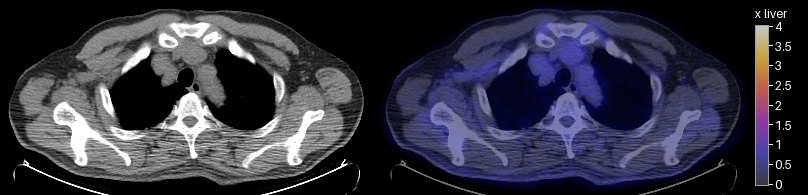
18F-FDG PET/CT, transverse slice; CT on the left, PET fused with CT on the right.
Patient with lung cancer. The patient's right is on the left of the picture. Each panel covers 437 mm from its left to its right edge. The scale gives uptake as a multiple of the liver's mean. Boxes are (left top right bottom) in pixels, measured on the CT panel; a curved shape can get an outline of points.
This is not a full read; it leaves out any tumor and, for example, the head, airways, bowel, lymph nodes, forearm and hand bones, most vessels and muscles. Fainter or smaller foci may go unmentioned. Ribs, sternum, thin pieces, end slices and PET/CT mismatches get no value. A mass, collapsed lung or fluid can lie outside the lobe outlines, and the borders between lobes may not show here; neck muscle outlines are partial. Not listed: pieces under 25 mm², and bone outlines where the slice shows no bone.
Chest.
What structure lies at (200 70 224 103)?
Aorta.
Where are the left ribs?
At (229 41 253 62) and (274 75 283 101) and (205 107 210 116) and (253 118 277 137).
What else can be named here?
Left clavicle: (203 30 222 43)
Right upper lobe: (111 58 186 129); mean uptake 0.3 times the liver's
Left scapula: outline 310,110 321,110 323,114 305,131 299,150 300,162 291,164 288,161 288,152 282,145 268,148 249,161 253,153 266,145 284,141 293,135 305,112; mean uptake 0.4 times the liver's
Right ribs: outline 146,48 149,50 144,59 123,73 122,70 129,60 139,51 and (101 89 112 115) and (113 128 143 139)
Left deep back muscles: (197 131 225 155); mean uptake 0.4 times the liver's
Right clavicle: (158 32 177 47); mean uptake 0.5 times the liver's
Left upper lobe: (209 51 274 129); mean uptake 0.2 times the liver's
Vertebrae (parts of two levels): (183 93 197 99) and outline 184,101 198,103 203,118 213,125 212,129 206,127 194,138 194,157 190,154 189,143 184,134 166,127 176,122 179,107
Right deep back muscles: (156 131 186 157); mean uptake 0.3 times the liver's
Sternum: (167 22 210 37)
Right scapula: outline 62,102 68,103 83,116 94,130 125,154 129,162 108,144 89,139 84,145 86,162 77,163 70,143 71,128 57,123 53,116 54,110; mean uptake 0.4 times the liver's